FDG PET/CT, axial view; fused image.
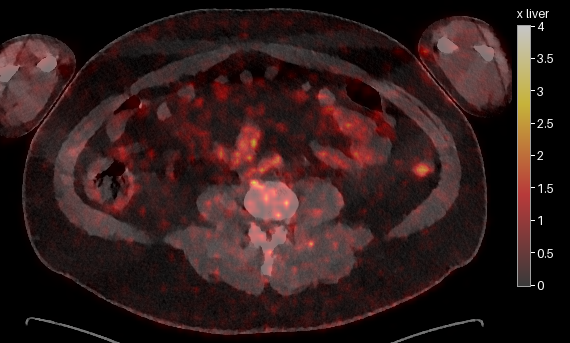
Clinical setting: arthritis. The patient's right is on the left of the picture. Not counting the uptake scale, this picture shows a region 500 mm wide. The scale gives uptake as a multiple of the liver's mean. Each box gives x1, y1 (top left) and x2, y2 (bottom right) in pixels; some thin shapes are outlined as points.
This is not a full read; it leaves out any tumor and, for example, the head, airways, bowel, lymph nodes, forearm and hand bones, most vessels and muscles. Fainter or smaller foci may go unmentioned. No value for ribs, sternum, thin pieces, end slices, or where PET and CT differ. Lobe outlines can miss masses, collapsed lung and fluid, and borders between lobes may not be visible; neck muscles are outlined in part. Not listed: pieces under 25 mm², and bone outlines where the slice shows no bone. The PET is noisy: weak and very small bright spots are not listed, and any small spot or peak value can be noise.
Abdomen.
Left common iliac artery: x1=274 y1=156 x2=282 y2=167. The right common iliac artery is at x1=258 y1=158 x2=271 y2=171. Left deep back muscles, x1=275 y1=235 x2=348 y2=291, mean uptake 0.3 times the liver's. Right deep back muscles x1=192 y1=236 x2=260 y2=289: mean uptake 0.3 times the liver's. The left psoas is at x1=300 y1=182 x2=339 y2=223, mean uptake 0.3 times the liver's. Right psoas x1=200 y1=185 x2=242 y2=224: mean uptake 0.5 times the liver's. Vertebrae (parts of two levels) x1=244 y1=181 x2=297 y2=220 and x1=249 y1=226 x2=257 y2=237 and x1=252 y1=229 x2=266 y2=248 and x1=269 y1=230 x2=284 y2=248 and x1=262 y1=255 x2=272 y2=274: mean uptake 0.7 times the liver's.
There is also increased uptake at x1=251 y1=140 x2=255 y2=146 (peak uptake 2.6 times the liver's mean), outside the named organs.